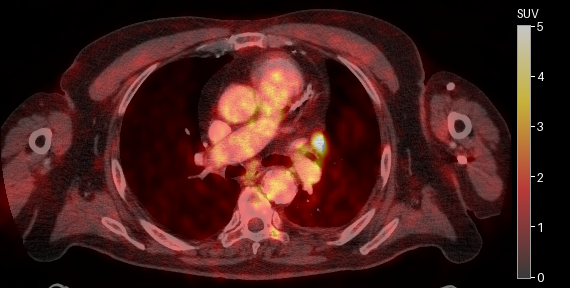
FDG PET/CT, axial slice; fused image.
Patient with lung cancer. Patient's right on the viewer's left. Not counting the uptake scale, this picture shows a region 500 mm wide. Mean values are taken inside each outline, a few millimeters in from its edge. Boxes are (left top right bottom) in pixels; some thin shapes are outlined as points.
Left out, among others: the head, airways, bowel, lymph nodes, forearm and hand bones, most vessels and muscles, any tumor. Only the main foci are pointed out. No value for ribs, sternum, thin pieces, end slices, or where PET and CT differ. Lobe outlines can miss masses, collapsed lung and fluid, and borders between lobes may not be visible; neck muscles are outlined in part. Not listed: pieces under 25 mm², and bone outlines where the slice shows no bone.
Chest.
On this slice:
- Lower lobe of the left lung: (284 183 362 231); mean SUV 1.1
- Lower lobe of the right lung: (160 178 239 239); mean SUV 0.8
- Upper lobe of the left lung: (320 60 379 203); mean SUV 0.6
- Upper lobe of the right lung: (120 57 228 222); mean SUV 0.5
- Aorta: (220 84 256 122) and (263 169 296 202); mean SUV 2.4
- Pulmonary artery: outline 272,54 287,55 299,64 303,72 302,85 274,111 273,133 267,142 243,159 211,165 209,152 215,144 266,113 260,87 252,76 252,64 and (288 154 311 173); mean SUV 2.0
- Left paraspinal muscles: (261 241 303 257); mean SUV 0.8
- Right paraspinal muscles: (212 240 250 257); mean SUV 0.8
- Left humerus: (448 112 471 138); mean SUV 0.6
- Right humerus: (29 128 51 154); mean SUV 0.4
- Left scapula: outline 396,218 398,220 396,226 385,239 366,253 360,251
- Right scapula: outline 103,217 109,217 117,221 133,240 143,245 143,248 138,247 104,225
- Sternum: (230 32 264 49)
- Vertebrae (parts of two levels): outline 248,190 251,191 247,200 251,203 260,202 257,192 263,198 271,225 287,235 287,242 274,237 260,240 241,237 224,247 221,242 224,235 241,223 238,206 241,196 and (252 243 259 253); mean SUV 1.5
- Right ribs: outline 152,64 157,65 139,84 123,110 118,111 129,87 and (112 158 123 197) and (219 212 239 239) and outline 140,220 148,221 155,228 191,248 177,250 167,247 147,233
- Left ribs: outline 338,57 344,58 364,74 373,87 377,100 366,90 357,75 and (381 146 390 185) and outline 372,209 374,211 368,222 353,237 339,245 329,243 329,241 337,241 342,238 349,226 and (273 213 281 226)
A focus of increased uptake lies in the chest, left of the midline, next to the upper lobe of the left lung, at (315 137 324 150); peak above the display maximum of SUV 5.